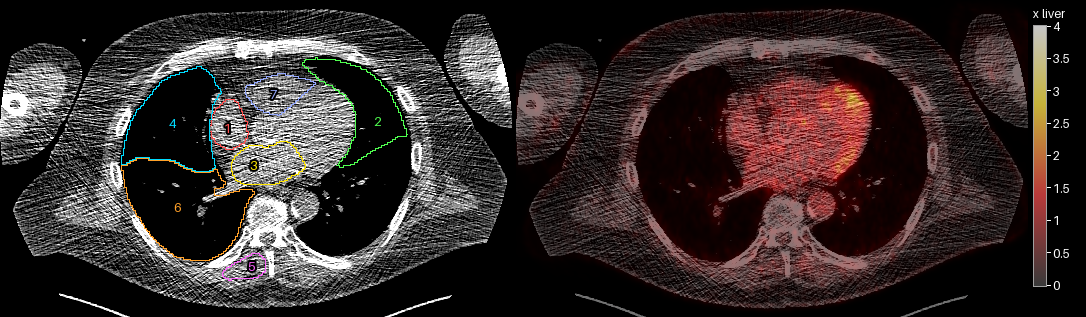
[18F]FDG PET/CT, axial slice; CT on the left, PET fused with CT on the right.
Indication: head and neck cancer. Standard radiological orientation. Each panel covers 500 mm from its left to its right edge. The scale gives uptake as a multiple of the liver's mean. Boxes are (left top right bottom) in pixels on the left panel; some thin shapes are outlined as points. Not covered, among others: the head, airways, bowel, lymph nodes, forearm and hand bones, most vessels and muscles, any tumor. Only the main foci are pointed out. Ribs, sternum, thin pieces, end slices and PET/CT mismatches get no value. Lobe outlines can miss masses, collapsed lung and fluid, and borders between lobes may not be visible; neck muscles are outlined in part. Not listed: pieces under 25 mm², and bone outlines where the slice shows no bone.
Chest.
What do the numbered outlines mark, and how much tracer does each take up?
1: right atrium, about 0.9 x liver
2: upper lobe of the left lung, about 0.2 x liver
3: left atrium, about 0.9 x liver
4: middle lobe of the right lung, about 0.2 x liver
5: right paraspinal muscles, about 0.4 x liver
6: lower lobe of the right lung, about 0.2 x liver
7: right ventricle, about 0.8 x liver
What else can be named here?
Lower lobe of the left lung: (296 137 407 256); about 0.2 x liver
Heart muscle: outline 316,84 341,85 350,91 358,108 355,137 347,154 322,175 309,174 306,167 324,161 339,143 346,121 342,101 335,95 323,94 298,120 280,120 280,115; about 1.3 x liver
Left ventricle: (276 95 345 166); about 1.1 x liver
Aorta: (290 192 317 222) and (248 118 269 142); about 0.9 x liver
Left paraspinal muscles: (276 253 319 282); about 0.5 x liver
Left humerus: (495 65 507 86)
Right humerus: (2 92 28 116); about 0.3 x liver
Sternum: (244 41 272 57)
Vertebrae (parts of two levels): (250 199 284 246) and (266 252 273 274)
Right ribs: (117 107 130 136) and (111 162 121 187) and (132 215 163 256) and outline 245,227 249,228 250,237 239,255 228,263 215,267 210,265 237,243
Left ribs: (348 52 365 62) and (397 87 413 111) and (411 143 420 170) and (384 200 407 242) and outline 287,226 309,249 327,257 348,259 349,265 330,267 302,257 284,236